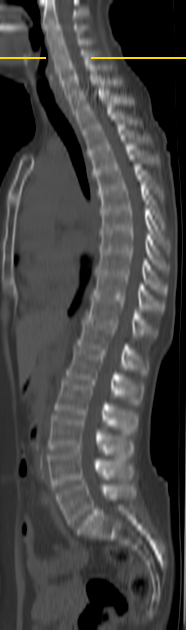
Sagittal CT along the spine; the yellow line, broken over the vertebra, marks the level of the next picture.
The slice is at C5.
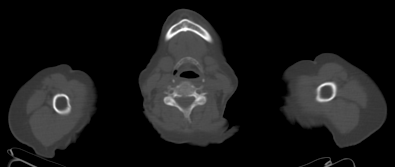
Axial CT, bone window.
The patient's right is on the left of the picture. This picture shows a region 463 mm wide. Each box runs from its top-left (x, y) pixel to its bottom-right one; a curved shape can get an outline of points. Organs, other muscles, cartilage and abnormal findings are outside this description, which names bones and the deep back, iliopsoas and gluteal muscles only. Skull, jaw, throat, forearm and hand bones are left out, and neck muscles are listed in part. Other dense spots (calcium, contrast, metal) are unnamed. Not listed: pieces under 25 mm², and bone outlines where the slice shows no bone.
Structures:
C5 vertebra: (164, 82) to (206, 121)
Left humerus: (316, 81) to (338, 101)
Right humerus: (52, 92) to (70, 114)
Left deep back muscles (part): (195, 116) to (199, 120)